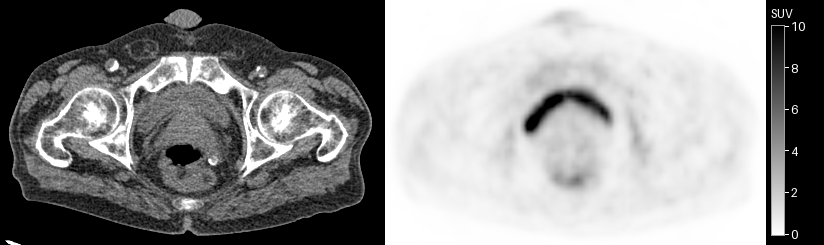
FDG PET/CT, transverse slice; CT on the left, PET in inverted gray scale on the right.
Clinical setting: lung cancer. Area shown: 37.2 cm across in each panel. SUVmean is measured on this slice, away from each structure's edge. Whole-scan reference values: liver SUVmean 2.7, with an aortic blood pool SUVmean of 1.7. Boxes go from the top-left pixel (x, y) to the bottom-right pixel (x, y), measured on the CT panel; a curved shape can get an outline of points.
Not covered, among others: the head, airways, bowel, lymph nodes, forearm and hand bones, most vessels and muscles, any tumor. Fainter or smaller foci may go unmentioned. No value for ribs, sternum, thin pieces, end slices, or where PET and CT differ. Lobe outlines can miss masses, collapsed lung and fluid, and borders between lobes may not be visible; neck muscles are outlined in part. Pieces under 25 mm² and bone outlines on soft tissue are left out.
Pelvis.
Urinary bladder (142, 86) to (228, 127): peak above SUV 10, the top of the scale. The left femoral artery is at (257, 66) to (266, 76). Right femoral artery: (106, 59) to (117, 70). Left femoral vein: (249, 71) to (256, 78). Left gluteus maximus (209, 160) to (346, 218): SUVmean 0.9. The right gluteus maximus is at outline (36, 165) (78, 176) (102, 177) (139, 188) (163, 203) (165, 215) (147, 215) (102, 196) (49, 187) (33, 172), SUVmean 0.8. Left iliopsoas, (269, 68) to (313, 99), SUVmean 0.9. The right iliopsoas is at (69, 66) to (105, 82), SUVmean 0.9. Left hip bone, outline (207, 56) (216, 57) (230, 77) (256, 91) (257, 96) (249, 108) (251, 121) (267, 136) (291, 145) (282, 155) (267, 159) (243, 176) (241, 168) (246, 159) (247, 137) (240, 91) (232, 87) (228, 92) (220, 93) (203, 82) (190, 81) (193, 59), SUVmean 1.8. Right hip bone, outline (163, 57) (182, 57) (186, 76) (183, 81) (169, 82) (156, 92) (143, 87) (136, 89) (132, 96) (128, 133) (128, 152) (132, 162) (129, 169) (119, 159) (101, 152) (89, 142) (99, 139) (126, 118) (127, 105) (121, 89) (149, 73), SUVmean 1.9. Coccyx or lowest sacrum: (181, 199) to (196, 209). Left femur (257, 90) to (347, 160): SUVmean 0.7. The right femur is at (35, 87) to (119, 166), SUVmean 0.8.
There is increased uptake outside the named organs at (183, 174) to (197, 185) (peak SUV 5.6 in this picture).